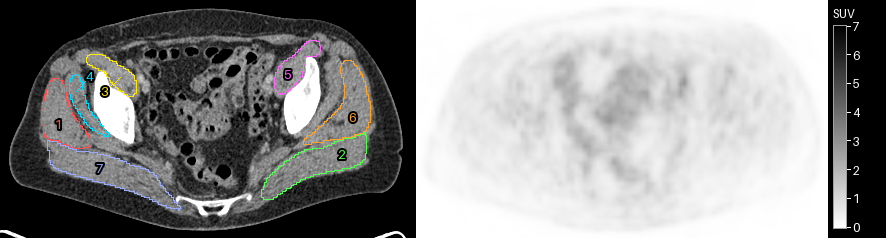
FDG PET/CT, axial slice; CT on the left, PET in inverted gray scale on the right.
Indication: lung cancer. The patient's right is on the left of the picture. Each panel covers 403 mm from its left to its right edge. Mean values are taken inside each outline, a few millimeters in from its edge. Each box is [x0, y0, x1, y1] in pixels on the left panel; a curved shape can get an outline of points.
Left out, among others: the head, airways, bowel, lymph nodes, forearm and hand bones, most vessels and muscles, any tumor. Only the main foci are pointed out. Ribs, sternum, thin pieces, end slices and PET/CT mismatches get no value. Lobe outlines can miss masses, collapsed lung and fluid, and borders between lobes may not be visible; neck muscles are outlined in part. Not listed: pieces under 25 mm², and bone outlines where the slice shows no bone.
Pelvis.
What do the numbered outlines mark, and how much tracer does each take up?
1: right gluteus medius, mean SUV 0.7
2: left gluteus maximus, mean SUV 0.5
3: right iliopsoas muscle, mean SUV 0.8
4: right gluteus minimus, mean SUV 0.9
5: left iliopsoas muscle, mean SUV 0.7
6: left gluteus medius, mean SUV 0.7
7: right gluteus maximus, mean SUV 0.6
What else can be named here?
Left external iliac artery: [266, 72, 273, 80]
Right external iliac or femoral artery: [137, 72, 143, 80]
Left external iliac vein: [261, 80, 271, 94]
Right external iliac or femoral vein: [141, 80, 149, 93]
Left gluteus minimus: [312, 58, 337, 125]; mean SUV 0.8
Left iliac bone: [284, 57, 319, 133]; mean SUV 1.1
Right iliac bone and acetabulum: [93, 72, 134, 142]; mean SUV 1.1
Sacrum: outline 244,194 249,194 249,199 238,197 228,206 225,213 220,213 221,208 217,205 206,207 206,213 203,214 193,202 186,199 177,201 178,195 198,202 214,202